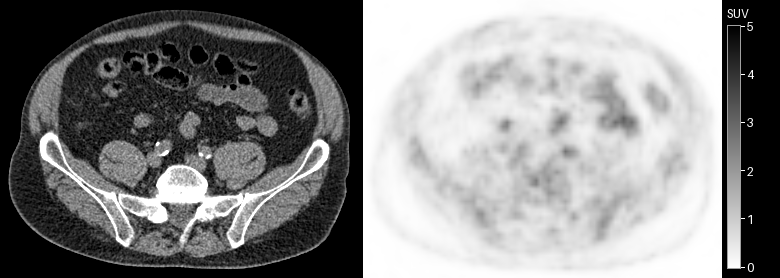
FDG PET/CT, transverse slice; CT on the left, PET in inverted gray scale on the right.
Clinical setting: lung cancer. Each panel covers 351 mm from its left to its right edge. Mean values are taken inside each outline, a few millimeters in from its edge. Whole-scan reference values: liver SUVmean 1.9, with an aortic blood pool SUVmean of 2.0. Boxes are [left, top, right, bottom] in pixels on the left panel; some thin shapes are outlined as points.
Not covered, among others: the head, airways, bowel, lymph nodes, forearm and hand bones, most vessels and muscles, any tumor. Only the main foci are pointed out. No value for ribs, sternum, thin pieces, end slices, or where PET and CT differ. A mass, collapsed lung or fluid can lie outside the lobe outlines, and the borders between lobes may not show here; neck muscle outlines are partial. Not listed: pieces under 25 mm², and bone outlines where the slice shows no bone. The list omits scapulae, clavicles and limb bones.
Pelvis.
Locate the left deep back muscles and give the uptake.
At [188, 228, 224, 257]; SUVmean 0.7.
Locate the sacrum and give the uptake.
Outline 160,190 205,190 209,196 241,193 242,200 225,215 195,219 185,232 185,240 180,240 183,229 197,212 199,202 162,202 167,215 165,220 142,217 118,202 118,193 151,198; SUVmean 1.1.
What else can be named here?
Right iliac vein: [146, 153, 161, 168]
Left iliopsoas: [213, 141, 308, 190]; SUVmean 0.8
Right iliopsoas: [63, 141, 145, 190]; SUVmean 0.8
Right deep back muscles: [134, 228, 174, 252]; SUVmean 0.6
Left gluteus medius: outline 317,170 324,170 324,186 320,187 320,194 308,203 308,207 304,207 295,219 288,219 283,227 275,227 274,232 263,232 262,236 250,232 250,224 259,219 259,212 271,199 278,199 284,191 299,187 304,178 316,174; SUVmean 0.7
Left iliac vein: [186, 155, 207, 171]; SUVmean 1.1, below the liver
Left iliac artery: [200, 146, 211, 158]
Right iliac artery: [154, 139, 171, 155]
Right hip bone: outline 49,130 56,133 65,160 81,178 97,189 114,192 133,229 128,246 118,242 109,216 94,196 70,175 41,157 40,139; SUVmean 1.3
Left hip bone: outline 317,138 325,141 328,147 322,165 263,202 251,216 242,236 244,242 231,248 226,232 246,193 273,189 293,175; SUVmean 1.4
Vertebra: [157, 166, 207, 191]; SUVmean 1.7
Right gluteus medius: outline 42,166 58,170 71,187 79,187 95,207 108,216 108,232 92,227 75,211 67,211 55,198 55,191 46,186; SUVmean 0.6